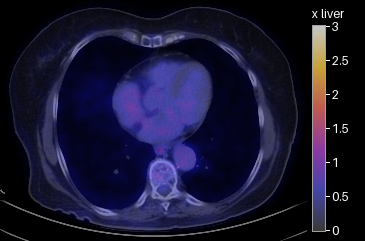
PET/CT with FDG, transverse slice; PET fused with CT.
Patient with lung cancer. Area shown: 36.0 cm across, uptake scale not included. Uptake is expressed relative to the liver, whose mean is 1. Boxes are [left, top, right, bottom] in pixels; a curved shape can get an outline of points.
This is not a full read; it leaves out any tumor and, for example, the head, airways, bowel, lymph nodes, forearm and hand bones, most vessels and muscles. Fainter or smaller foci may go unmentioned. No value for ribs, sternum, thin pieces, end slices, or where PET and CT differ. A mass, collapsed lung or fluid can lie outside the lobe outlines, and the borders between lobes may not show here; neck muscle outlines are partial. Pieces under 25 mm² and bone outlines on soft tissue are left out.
Thoracic level.
The lower lobe of the left lung is at [182, 85, 258, 200], about 0.2 x liver. Lower lobe of the right lung, [58, 113, 154, 208], about 0.2 x liver. Middle lobe of the right lung [58, 36, 152, 133]: about 0.2 x liver. Upper lobe of the left lung outline 191,39 209,41 230,55 250,82 242,85 209,112 214,99 213,73 208,64 199,60 195,54 178,48 179,43: about 0.1 x liver. Heart muscle at outline 190,61 199,61 207,67 212,78 213,94 205,118 196,127 188,129 185,126 200,113 205,102 207,86 203,72 190,66 181,75 171,95 161,95 160,91 178,68. Left atrium, [139, 111, 182, 143], about 0.7 x liver. Right atrium [109, 80, 144, 126]: about 0.7 x liver. Left ventricle [156, 67, 206, 126]: about 0.6 x liver. Right ventricle, [141, 59, 182, 90], about 0.6 x liver. Aorta [173, 146, 195, 171]: about 0.7 x liver. The left paraspinal muscles are at [170, 202, 204, 215], about 0.3 x liver. Right paraspinal muscles, [131, 203, 161, 217], about 0.3 x liver. Sternum: [140, 35, 162, 46]. Vertebrae (parts of two levels), [149, 160, 180, 199] and [162, 202, 168, 209], about 0.7 x liver. Right ribs at [70, 40, 85, 59] and [53, 95, 57, 119] and [57, 149, 68, 178] and [135, 192, 148, 207] and [95, 207, 116, 215]. Left ribs: [223, 47, 239, 60] and [249, 72, 256, 87] and [258, 107, 263, 126] and [246, 151, 262, 186] and [185, 195, 202, 205].